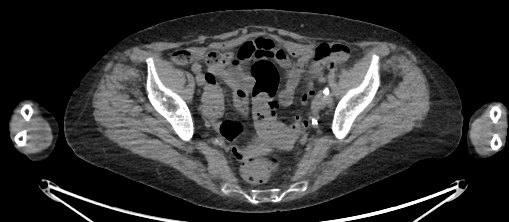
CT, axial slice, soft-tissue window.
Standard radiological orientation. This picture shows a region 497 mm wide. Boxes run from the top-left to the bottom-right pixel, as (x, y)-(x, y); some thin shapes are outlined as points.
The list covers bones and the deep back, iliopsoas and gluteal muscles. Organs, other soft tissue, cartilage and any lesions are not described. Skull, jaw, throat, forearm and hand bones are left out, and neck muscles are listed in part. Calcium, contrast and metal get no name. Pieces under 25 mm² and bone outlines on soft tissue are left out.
Pelvic level.
| Structure | Location |
|---|---|
| left ilium | outline (374, 56) (378, 58) (377, 89) (340, 139) (332, 130) (336, 108) (345, 94) (364, 80) |
| right ilium | (146, 59)-(192, 140) |
| sacrum | outline (299, 182) (306, 183) (305, 189) (289, 190) (277, 201) (260, 198) (252, 202) (241, 192) (222, 190) (226, 185) (238, 187) (244, 192) (286, 190) |
| left gluteus maximus | outline (394, 124) (408, 124) (408, 128) (359, 158) (329, 182) (315, 185) (325, 166) (351, 143) |
| right gluteus maximus | outline (108, 129) (132, 131) (199, 163) (219, 184) (219, 192) (206, 189) (170, 166) (120, 146) (108, 137) |
| left gluteus medius | (354, 67)-(426, 135) |
| right gluteus medius | outline (106, 78) (112, 78) (121, 92) (173, 142) (151, 132) (105, 126) (96, 113) (96, 95) |
| left gluteus minimus | outline (393, 61) (405, 65) (394, 87) (357, 120) (358, 114) (380, 88) (384, 66) |
| right gluteus minimus | outline (123, 69) (137, 74) (145, 97) (166, 119) (169, 127) (137, 103) (120, 77) |
| left iliopsoas | outline (378, 45) (385, 50) (373, 58) (362, 80) (343, 94) (335, 94) (328, 82) (329, 75) (350, 67) (368, 49) |
| right iliopsoas | outline (139, 52) (155, 55) (187, 73) (193, 82) (189, 97) (183, 99) (166, 86) (150, 60) (136, 60) (134, 55) |